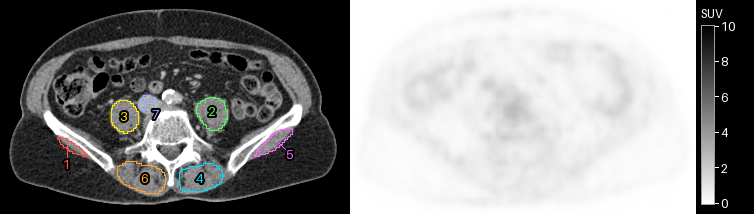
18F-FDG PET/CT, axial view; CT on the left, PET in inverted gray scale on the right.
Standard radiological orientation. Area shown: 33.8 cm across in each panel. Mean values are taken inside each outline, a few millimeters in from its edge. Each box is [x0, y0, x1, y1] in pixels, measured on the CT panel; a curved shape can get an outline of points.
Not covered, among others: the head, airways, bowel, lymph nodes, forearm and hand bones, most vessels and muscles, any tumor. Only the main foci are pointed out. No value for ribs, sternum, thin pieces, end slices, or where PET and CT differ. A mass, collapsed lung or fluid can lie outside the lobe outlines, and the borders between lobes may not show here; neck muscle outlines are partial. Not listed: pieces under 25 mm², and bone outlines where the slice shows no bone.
Lower abdomen, at the iliac crests.
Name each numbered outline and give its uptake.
1: right gluteus medius
2: left psoas muscle, mean SUV 0.5
3: right psoas muscle, mean SUV 0.7
4: left paraspinal muscles, mean SUV 0.8
5: left gluteus medius, mean SUV 0.6
6: right paraspinal muscles, mean SUV 0.7
7: IVC
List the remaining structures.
Left common iliac artery: [172, 92, 182, 102]
Right common iliac artery: [162, 91, 171, 102]
Left iliac bone: outline 296,103 302,106 298,122 280,128 263,140 232,174 228,170 232,152 270,128; mean SUV 0.8
Right iliac bone: outline 45,109 66,128 107,154 113,167 106,171 79,145 55,133 43,117; mean SUV 0.9
Vertebra: outline 162,112 184,112 191,130 210,146 192,147 195,160 188,160 173,171 171,185 168,184 168,171 159,160 149,160 139,151 125,151 143,139 151,118; mean SUV 1.4